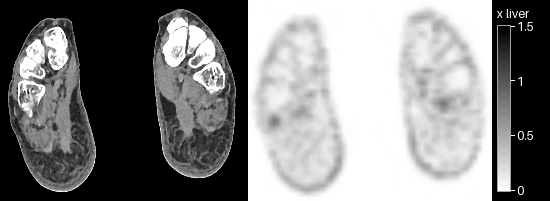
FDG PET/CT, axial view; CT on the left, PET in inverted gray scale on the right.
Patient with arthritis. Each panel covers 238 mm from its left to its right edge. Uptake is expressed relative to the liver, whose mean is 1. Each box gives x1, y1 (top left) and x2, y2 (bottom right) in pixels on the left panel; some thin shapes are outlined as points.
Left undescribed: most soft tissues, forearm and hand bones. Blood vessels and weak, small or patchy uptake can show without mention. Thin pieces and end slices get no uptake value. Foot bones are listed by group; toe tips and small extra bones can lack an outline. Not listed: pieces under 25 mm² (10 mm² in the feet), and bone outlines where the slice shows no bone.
Ankle or foot level.
[{"structure": "left metatarsals", "location": "x1=168 y1=18 x2=204 y2=35"}, {"structure": "right metatarsals", "location": "x1=26 y1=25 x2=66 y2=57", "uptake": "about 0.2 x liver"}, {"structure": "left tarsal bones", "location": "x1=164 y1=24 x2=224 y2=95", "uptake": "about 0.2 x liver"}, {"structure": "right tarsal bones", "location": "x1=18 y1=48 x2=66 y2=117", "uptake": "about 0.1 x liver"}]